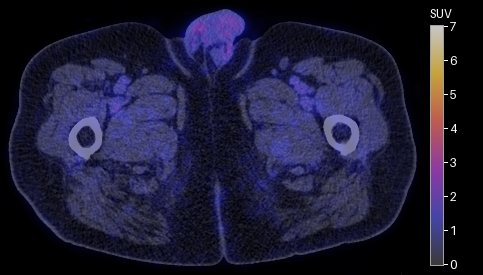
18F-FDG PET/CT, transverse slice; fused image.
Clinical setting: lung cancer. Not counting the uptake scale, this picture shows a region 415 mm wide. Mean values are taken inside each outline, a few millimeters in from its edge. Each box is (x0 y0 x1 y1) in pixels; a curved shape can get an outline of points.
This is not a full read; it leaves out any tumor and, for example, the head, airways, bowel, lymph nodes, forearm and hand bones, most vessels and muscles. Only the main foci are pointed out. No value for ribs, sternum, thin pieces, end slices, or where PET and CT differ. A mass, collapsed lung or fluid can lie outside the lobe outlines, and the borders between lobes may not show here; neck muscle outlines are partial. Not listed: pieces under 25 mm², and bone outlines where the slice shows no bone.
Level of the upper thighs, below the pelvic bones.
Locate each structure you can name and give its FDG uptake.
[{"structure": "left gluteus maximus", "location": "(296 168 366 228)", "uptake": "SUVmean 0.5"}, {"structure": "right gluteus maximus", "location": "(70 171 161 239)", "uptake": "SUVmean 0.5"}, {"structure": "left femur", "location": "(324 114 358 155)", "uptake": "SUVmean 0.7"}, {"structure": "right femur", "location": "(68 117 101 158)", "uptake": "SUVmean 0.6"}]